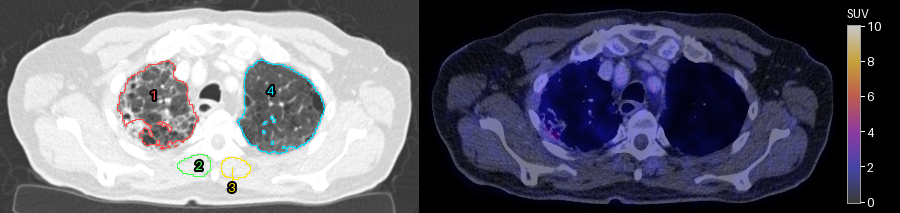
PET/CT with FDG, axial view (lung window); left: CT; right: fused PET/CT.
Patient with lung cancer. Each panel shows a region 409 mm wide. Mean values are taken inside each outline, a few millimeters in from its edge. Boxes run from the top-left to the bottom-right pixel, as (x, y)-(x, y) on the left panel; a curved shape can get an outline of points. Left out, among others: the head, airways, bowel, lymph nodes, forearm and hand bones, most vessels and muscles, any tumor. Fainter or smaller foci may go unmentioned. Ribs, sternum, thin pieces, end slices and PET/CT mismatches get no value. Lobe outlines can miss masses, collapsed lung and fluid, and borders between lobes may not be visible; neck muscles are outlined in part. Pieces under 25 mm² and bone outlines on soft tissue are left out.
The slice passes through the chest.
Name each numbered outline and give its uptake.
1: right upper lobe, SUVmean about 1.2
2: right deep back muscles, SUVmean about 0.9
3: left deep back muscles, SUVmean about 1.2
4: left upper lobe, SUVmean about 0.6
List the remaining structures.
Left clavicle: (235, 40)-(255, 57); SUVmean about 1.7
Right clavicle: (185, 39)-(204, 53)
Left scapula: outline (351, 129) (366, 132) (352, 140) (344, 154) (327, 170) (327, 185) (324, 188) (315, 189) (308, 182) (295, 178) (274, 181) (280, 175) (301, 176) (323, 169) (343, 151); SUVmean about 0.9
Right scapula: outline (65, 117) (78, 124) (83, 144) (100, 160) (129, 168) (141, 164) (151, 172) (122, 172) (111, 184) (102, 183) (95, 163) (75, 135) (58, 126) (57, 121); SUVmean about 0.7
Sternum: (191, 24)-(248, 44)
Vertebrae (parts of two levels): (205, 111)-(232, 123) and (184, 127)-(243, 159) and (211, 168)-(218, 179)
Right ribs: (147, 32)-(176, 62) and (111, 77)-(123, 91) and (107, 111)-(115, 130) and (190, 127)-(202, 142) and (120, 141)-(150, 159)
Left ribs: (260, 37)-(289, 62) and (311, 72)-(324, 88) and (325, 103)-(333, 119) and (234, 128)-(244, 144) and (310, 132)-(324, 151)